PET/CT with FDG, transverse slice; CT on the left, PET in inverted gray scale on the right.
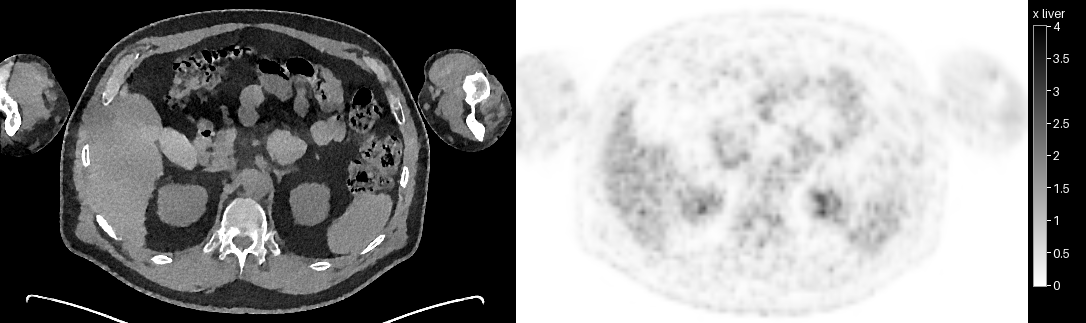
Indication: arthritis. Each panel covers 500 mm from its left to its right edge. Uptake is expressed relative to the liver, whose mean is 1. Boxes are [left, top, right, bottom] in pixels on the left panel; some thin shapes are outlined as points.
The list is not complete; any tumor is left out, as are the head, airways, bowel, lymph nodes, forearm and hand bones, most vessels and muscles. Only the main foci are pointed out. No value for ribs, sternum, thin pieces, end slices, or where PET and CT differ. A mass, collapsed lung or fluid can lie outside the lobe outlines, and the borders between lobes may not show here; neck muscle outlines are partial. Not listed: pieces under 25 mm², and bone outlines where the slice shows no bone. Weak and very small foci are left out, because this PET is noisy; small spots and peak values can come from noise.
Abdomen.
Left adrenal gland at [275, 169, 292, 182]. The gallbladder is at [136, 110, 149, 122]. The left kidney is at [290, 183, 331, 225], mean uptake 1.5 times the liver's. Right kidney [156, 184, 206, 226]: mean uptake 1.2 times the liver's. Liver, [89, 87, 188, 246], mean uptake on this slice 0.8 times the whole liver's mean. The pancreas is at [212, 130, 232, 159], mean uptake 0.7 times the liver's. Spleen [328, 195, 390, 252]: mean uptake 0.9 times the liver's. The aorta is at [239, 169, 269, 197], mean uptake 0.8 times the liver's. The inferior vena cava is at [209, 160, 232, 171]. The left deep back muscles are at [246, 258, 327, 290], mean uptake 0.3 times the liver's. The right deep back muscles are at [152, 256, 236, 287], mean uptake 0.3 times the liver's. Left humerus, [462, 72, 490, 140], mean uptake 0.2 times the liver's. Right humerus, [0, 84, 20, 135], mean uptake 0.2 times the liver's. The vertebra is at [219, 198, 266, 271], mean uptake 0.9 times the liver's. Right ribs at [103, 93, 111, 104] and [81, 145, 88, 164] and [97, 214, 116, 238] and [203, 235, 218, 251] and [152, 255, 171, 263]. The left ribs are at [392, 102, 404, 123] and [401, 167, 408, 186] and [363, 234, 384, 252] and [268, 234, 279, 253] and [311, 262, 330, 269].
On PET there is increased uptake at [300, 194, 310, 215], in or next to the left kidney (peak uptake 2.8 times the liver's mean). Increased uptake in or close to the right kidney lies at [183, 205, 189, 212]; peak uptake 2.5 times the liver's mean.